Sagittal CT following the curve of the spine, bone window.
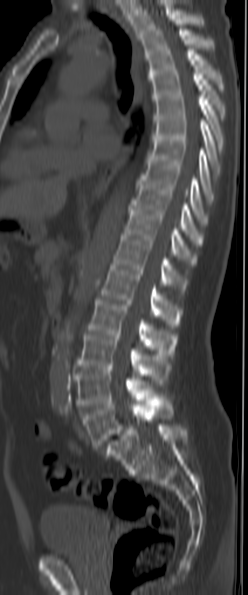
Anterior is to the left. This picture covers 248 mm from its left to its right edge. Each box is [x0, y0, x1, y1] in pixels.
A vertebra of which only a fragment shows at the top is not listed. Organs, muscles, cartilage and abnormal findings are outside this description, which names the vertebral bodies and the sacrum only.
T1: [123, 0, 141, 15] (only partly shown). T2: [133, 14, 152, 34]. T3: [143, 30, 165, 51]. T4: [149, 50, 173, 74]. T5 at [152, 75, 179, 94]. T6: [157, 95, 184, 119]. The T7 vertebra is at [156, 120, 185, 139]. The T8 vertebra is at [152, 140, 185, 164]. T9 at [146, 165, 179, 189]. T10: [137, 185, 169, 214]. The T11 vertebra is at [126, 210, 162, 239]. T12: [115, 240, 149, 269]. The L1 vertebra is at [103, 269, 138, 299]. L2: [90, 300, 127, 334]. L3 at [81, 335, 115, 369]. L4: [77, 375, 110, 404]. L5 at [83, 405, 119, 444]. Sacrum and coccyx: [106, 425, 201, 584].